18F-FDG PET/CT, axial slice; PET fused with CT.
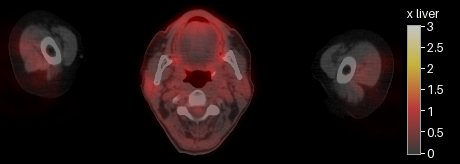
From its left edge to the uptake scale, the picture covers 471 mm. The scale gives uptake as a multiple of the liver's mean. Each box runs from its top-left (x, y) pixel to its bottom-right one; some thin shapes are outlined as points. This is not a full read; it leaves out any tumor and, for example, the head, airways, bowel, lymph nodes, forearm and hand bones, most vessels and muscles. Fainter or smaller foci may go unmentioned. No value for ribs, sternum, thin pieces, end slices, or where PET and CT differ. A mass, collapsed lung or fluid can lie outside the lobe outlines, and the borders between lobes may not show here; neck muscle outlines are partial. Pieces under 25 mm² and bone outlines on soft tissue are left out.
Level of the upper cervical spine.
Left humerus (337, 57) to (355, 82): mean uptake 0.0 times the liver's. The right humerus is at (41, 37) to (60, 64), mean uptake 0.1 times the liver's. The cervical vertebrae (parts of two levels) are at (189, 90) to (204, 104) and (173, 96) to (179, 102) and (208, 106) to (217, 113) and (177, 107) to (186, 114) and (201, 109) to (214, 119) and (183, 111) to (192, 119).